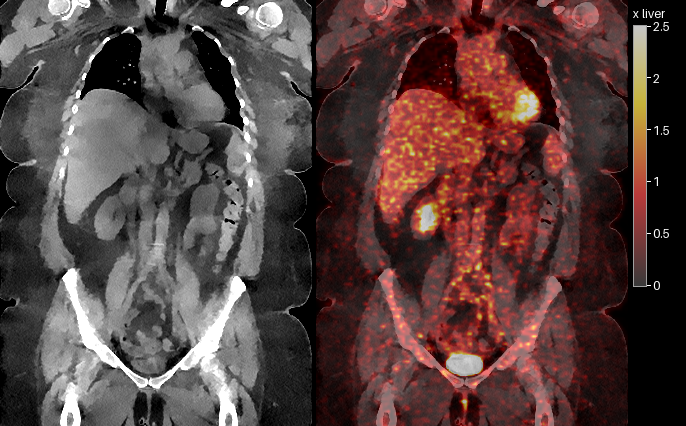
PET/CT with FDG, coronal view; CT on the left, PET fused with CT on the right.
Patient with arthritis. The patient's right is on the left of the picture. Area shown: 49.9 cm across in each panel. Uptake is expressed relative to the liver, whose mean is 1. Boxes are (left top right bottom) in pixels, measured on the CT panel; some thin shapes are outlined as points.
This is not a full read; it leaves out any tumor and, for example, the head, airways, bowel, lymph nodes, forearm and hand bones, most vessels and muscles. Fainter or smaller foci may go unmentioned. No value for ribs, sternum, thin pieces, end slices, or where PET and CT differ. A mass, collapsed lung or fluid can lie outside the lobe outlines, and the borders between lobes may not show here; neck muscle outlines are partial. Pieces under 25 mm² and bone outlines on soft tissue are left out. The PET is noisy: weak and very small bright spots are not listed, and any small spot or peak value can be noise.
The plane lies in the middle of the trunk.
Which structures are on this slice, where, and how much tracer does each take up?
Anatomy and uptake:
Urinary bladder: (131 354 165 373); peak above 2.5 times the liver's mean, the top of the scale
Right kidney: (94 195 123 239); mean uptake 2.4 times the liver's
Liver: (63 87 175 221); here 1.0 times the whole liver's mean
Left lower lobe: (238 125 242 128)
Right lower lobe: (124 91 137 98) and (80 91 85 96)
Right middle lobe: (82 66 139 94); mean uptake 0.3 times the liver's
Left upper lobe: outline 196,30 204,32 210,39 214,40 220,53 228,57 229,70 235,84 234,93 239,104 238,113 242,117 242,125 225,120 225,117 230,113 230,109 220,92 208,80 207,72 199,60 198,46 192,34; mean uptake 0.2 times the liver's
Right upper lobe: (91 32 139 71); mean uptake 0.3 times the liver's
Pancreas: (184 159 201 185); mean uptake 0.5 times the liver's
Spleen: (225 132 242 173); mean uptake 0.8 times the liver's
Stomach: (177 130 209 153); mean uptake 0.8 times the liver's
Left thyroid lobe: (166 0 174 13)
Right thyroid lobe: (149 0 155 8)
Myocardium: outline 193,82 201,82 210,86 220,96 224,109 220,119 213,123 196,126 181,123 176,119 173,114 173,107 177,114 185,120 209,120 218,114 218,104 209,91 203,88 188,89 188,85; mean uptake 1.3 times the liver's
Right atrium: (145 81 156 91)
Left ventricle: (174 89 217 119); mean uptake 1.5 times the liver's
Aorta: (154 207 168 251) and (157 35 179 58) and (159 69 172 83); mean uptake 0.8 times the liver's
Left iliac artery: (157 256 173 286) and (172 294 178 320); mean uptake 1.3 times the liver's
Right iliac artery: outline 148,264 150,264 150,269 145,278 135,287 128,308 125,314 122,314 126,309 127,292 136,280 136,277 140,275 141,270
Right common iliac artery: (152 259 154 264)
Left external iliac vein: (175 319 185 341); mean uptake 0.8 times the liver's
Left iliac vein: (157 274 163 280)
Right external iliac vein: (115 317 123 336)
Right common iliac vein: (141 259 148 268)
Inferior vena cava: (140 186 153 253) and (152 112 160 120); mean uptake 0.6 times the liver's
Portal and splenic vein: (180 167 190 178)
Pulmonary artery: (172 51 189 71); mean uptake 0.9 times the liver's
Left gluteus medius: (233 294 254 365); mean uptake 0.3 times the liver's
Right gluteus medius: (40 285 65 368); mean uptake 0.3 times the liver's
Left gluteus minimus: (222 314 236 368); mean uptake 0.3 times the liver's
Right gluteus minimus: (65 304 78 351); mean uptake 0.3 times the liver's
Left iliopsoas: (175 260 229 341); mean uptake 0.3 times the liver's
Right iliopsoas: (77 256 132 341) and (79 371 88 389); mean uptake 0.3 times the liver's
Left hip bone: outline 235,276 238,276 245,286 225,317 221,327 221,334 217,341 217,348 205,351 190,368 175,369 157,388 149,385 151,377 160,376 172,369 198,342 202,341 229,300 231,284; mean uptake 0.6 times the liver's
Right hip bone: outline 69,267 73,267 75,271 76,296 86,316 92,335 98,342 101,342 111,350 127,369 138,376 144,377 146,379 144,386 136,385 125,371 118,366 113,366 101,360 93,349 84,345 79,330 77,314 62,278; mean uptake 0.7 times the liver's
Left clavicle: (222 0 237 4)
Left femur: outline 206,354 215,354 214,360 217,361 218,368 224,376 226,386 230,391 230,399 235,406 237,425 219,425 220,384 210,371 204,371 201,368 200,361; mean uptake 0.5 times the liver's
Right femur: (60 381 79 425) and (93 355 95 364); mean uptake 0.4 times the liver's
Left humerus: (255 0 282 26); mean uptake 0.4 times the liver's
Right humerus: (49 0 69 14); mean uptake 0.4 times the liver's
Left scapula: (238 4 256 16) and (257 22 263 26)
Right scapula: outline 70,0 89,0 89,4 77,4 70,15 67,18 62,19 61,15 63,12 70,8
Right ribs: (122 27 133 31) and (102 37 109 43) and (89 55 93 61) and (82 74 85 79) and (76 90 79 96) and (72 105 76 113) and (68 126 72 134) and (63 146 67 154) and (59 169 64 178)
Left ribs: (192 25 203 30) and (214 39 219 46) and (228 56 232 64) and (235 79 238 85) and (239 100 243 106) and (243 117 248 124) and (244 132 248 141) and (246 154 249 161) and (249 179 251 186)
Increased uptake in or close to the right kidney lies at (101 205 118 230); peak above 2.5 times the liver's mean, the top of the scale.